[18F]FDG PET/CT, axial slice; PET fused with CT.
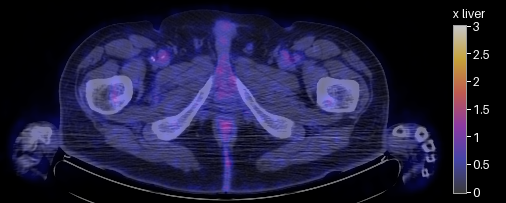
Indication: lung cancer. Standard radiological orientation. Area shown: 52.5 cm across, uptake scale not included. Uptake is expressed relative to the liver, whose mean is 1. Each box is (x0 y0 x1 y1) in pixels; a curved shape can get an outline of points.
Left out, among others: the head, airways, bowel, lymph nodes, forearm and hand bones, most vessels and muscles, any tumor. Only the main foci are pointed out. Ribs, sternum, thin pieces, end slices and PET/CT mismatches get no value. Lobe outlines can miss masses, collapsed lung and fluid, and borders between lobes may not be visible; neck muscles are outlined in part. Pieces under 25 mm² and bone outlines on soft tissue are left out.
Pelvis.
Left gluteus maximus, (258 126 350 171), about 0.3 x liver. The right gluteus maximus is at (98 124 196 169), about 0.3 x liver. Left iliopsoas muscle (303 63 324 81): about 0.4 x liver. Right iliopsoas muscle (124 59 145 79): about 0.4 x liver. The left ischiopubic ramus and ischium are at outline 235,78 260,107 293,122 288,137 276,137 261,125 243,101 234,83, about 0.4 x liver. Right ischiopubic ramus and ischium outline 211,77 209,91 187,126 169,140 158,138 152,131 152,124 179,114: about 0.5 x liver. The left femur is at (316 77 360 113), about 0.4 x liver. Right femur, (84 75 132 114), about 0.4 x liver.